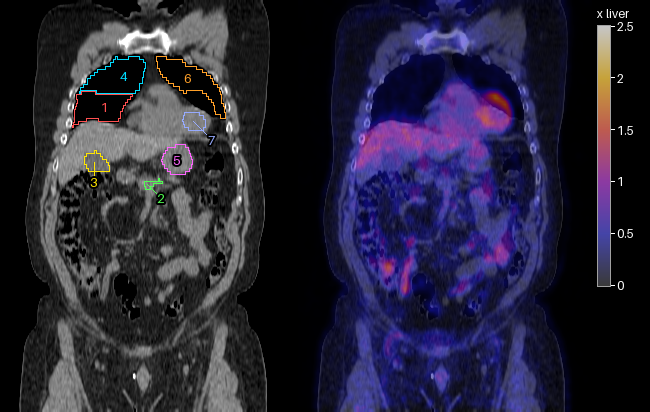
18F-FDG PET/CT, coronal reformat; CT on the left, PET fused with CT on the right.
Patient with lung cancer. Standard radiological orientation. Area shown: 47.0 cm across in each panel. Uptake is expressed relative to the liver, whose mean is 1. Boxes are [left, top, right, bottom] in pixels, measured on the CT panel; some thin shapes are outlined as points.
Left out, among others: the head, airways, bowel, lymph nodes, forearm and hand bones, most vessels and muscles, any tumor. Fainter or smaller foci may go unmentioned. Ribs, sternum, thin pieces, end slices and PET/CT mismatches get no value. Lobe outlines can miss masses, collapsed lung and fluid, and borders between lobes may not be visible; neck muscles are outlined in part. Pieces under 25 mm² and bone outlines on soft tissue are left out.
The plane lies in the front part of the trunk.
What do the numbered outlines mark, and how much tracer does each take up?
1: right middle lobe, mean uptake 0.3 times the liver's
2: portal and splenic vein
3: gallbladder, mean uptake 0.6 times the liver's
4: right upper lobe, mean uptake 0.2 times the liver's
5: stomach, mean uptake 0.6 times the liver's
6: left upper lobe, mean uptake 0.2 times the liver's
7: left ventricle, mean uptake 1.1 times the liver's
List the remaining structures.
Liver: [58, 122, 177, 186]; mean uptake on this slice 0.8 times the whole liver's mean
Pancreas: [165, 175, 179, 183] and [137, 178, 152, 189]
Myocardium: [173, 106, 210, 136]
Right ventricle: [137, 84, 183, 136]; mean uptake 0.7 times the liver's
Sternum: [125, 28, 168, 52]
Right ribs: [81, 75, 85, 83] and [69, 91, 76, 96] and [68, 103, 73, 111] and [67, 119, 71, 127] and [61, 134, 66, 143] and [53, 159, 57, 171]
Left ribs: [213, 75, 217, 80] and [221, 87, 226, 93] and [225, 103, 229, 111] and [227, 122, 232, 133] and [232, 144, 237, 152] and [238, 169, 242, 183]